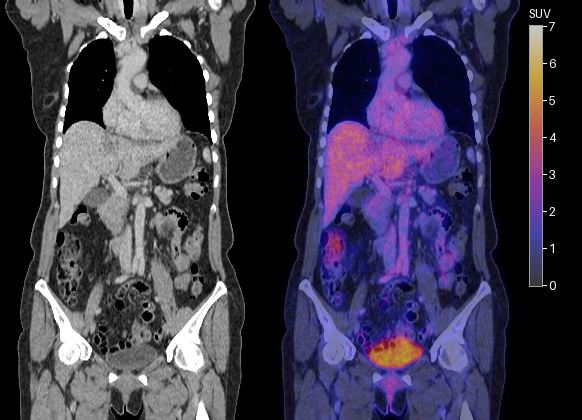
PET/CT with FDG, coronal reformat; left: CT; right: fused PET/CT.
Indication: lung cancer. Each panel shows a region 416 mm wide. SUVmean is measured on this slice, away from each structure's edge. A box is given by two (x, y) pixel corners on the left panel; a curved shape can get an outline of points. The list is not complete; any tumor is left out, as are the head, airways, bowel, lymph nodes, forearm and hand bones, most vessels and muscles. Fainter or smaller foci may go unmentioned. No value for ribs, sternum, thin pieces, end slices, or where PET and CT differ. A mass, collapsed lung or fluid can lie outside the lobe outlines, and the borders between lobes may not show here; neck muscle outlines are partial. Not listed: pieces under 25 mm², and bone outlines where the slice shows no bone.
The plane lies in the front part of the trunk.
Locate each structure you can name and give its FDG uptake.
Outlined structures:
- Bladder: (106, 343)-(156, 368); SUV up to 5.9 here
- Gallbladder: (83, 187)-(105, 205); mean SUV 0.8, well below the liver
- Liver: (57, 122)-(171, 228); mean SUV 3.1
- Lower lobe of the left lung: outline (195, 127) (207, 127) (209, 129) (211, 141) (205, 134) (203, 134) (199, 130) (191, 130)
- Lower lobe of the right lung: (62, 122)-(70, 132)
- Middle lobe of the right lung: (64, 94)-(109, 126); mean SUV 0.6, well below the liver
- Upper lobe of the left lung: (148, 36)-(208, 128); mean SUV 0.5, well below the liver
- Upper lobe of the right lung: (68, 39)-(114, 95); mean SUV 0.5, well below the liver
- Pancreas: (109, 193)-(127, 231) and (157, 187)-(172, 203); mean SUV 1.8, below the liver
- Spleen: (202, 146)-(210, 162)
- Stomach with its contents: (156, 137)-(196, 183); mean SUV 1.5, below the liver
- Left lobe of the thyroid: (132, 0)-(139, 18); mean SUV 1.5, below the liver
- Right lobe of the thyroid: (117, 0)-(124, 18)
- Heart muscle: outline (150, 97) (166, 99) (179, 112) (181, 130) (173, 140) (154, 140) (149, 138) (139, 125) (135, 114) (140, 116) (150, 130) (157, 135) (171, 135) (177, 126) (173, 112) (161, 102) (146, 102); mean SUV 2.0, below the liver
- Right atrium: (102, 94)-(132, 134); mean SUV 2.3, below the liver
- Left ventricle: (135, 101)-(176, 134); mean SUV 2.5, below the liver
- Right ventricle: (125, 116)-(148, 140); mean SUV 2.6, below the liver
- Aorta: (116, 51)-(146, 108) and (134, 197)-(144, 258); mean SUV 2.2, below the liver
- Left common iliac artery: (137, 259)-(143, 275)
- Left iliac artery: (154, 296)-(158, 301)
- Right iliac artery: (114, 274)-(127, 282) and (95, 307)-(100, 312)
- Right common iliac artery: (132, 261)-(136, 271)
- Left external iliac vein: (162, 322)-(167, 333)
- Right external iliac vein: (90, 319)-(94, 333)
- Right iliac vein: (121, 266)-(126, 271)
- IVC: (118, 225)-(129, 265); mean SUV 1.7, below the liver
- Portal or splenic vein: (104, 172)-(125, 196) and (153, 186)-(159, 192); mean SUV 2.2, below the liver
- Pulmonary artery: (133, 73)-(146, 89); mean SUV 2.1, below the liver
- Left gluteus medius: (212, 294)-(227, 353); mean SUV 0.6
- Right gluteus medius: (29, 302)-(42, 348); mean SUV 0.7
- Left gluteus minimus: (200, 307)-(211, 355); mean SUV 0.9
- Right gluteus minimus: (43, 298)-(55, 342); mean SUV 0.8
- Left iliopsoas muscle: outline (153, 259) (161, 262) (171, 279) (176, 309) (184, 306) (196, 306) (207, 294) (210, 294) (199, 310) (176, 333) (170, 331) (159, 303) (153, 276) (151, 275) (151, 261) and (188, 377)-(197, 393); mean SUV 0.8
- Right iliopsoas muscle: outline (95, 285) (100, 285) (99, 299) (85, 333) (80, 335) (71, 325) (56, 298) (64, 306) (81, 313) (85, 310) (88, 298) and (56, 366)-(69, 385); mean SUV 0.8
- Left iliac bone and acetabulum: outline (217, 281) (223, 283) (225, 291) (207, 307) (197, 328) (199, 342) (195, 344) (184, 342) (176, 350) (175, 348) (173, 349) (171, 359) (167, 361) (167, 352) (165, 351) (170, 341) (206, 303) (212, 295); mean SUV 1.1
- Left ischiopubic ramus: (139, 375)-(146, 385)
- Right iliac bone and acetabulum: outline (39, 279) (44, 279) (47, 290) (65, 315) (70, 327) (83, 337) (91, 347) (91, 355) (87, 359) (80, 357) (81, 354) (75, 344) (64, 342) (60, 338) (59, 324) (54, 316) (52, 306) (42, 292) (35, 288); mean SUV 1.2
- Right pubis: (109, 373)-(116, 381)
- Left clavicle: outline (161, 11) (166, 11) (167, 13) (164, 20) (157, 23) (154, 27) (147, 29) (142, 36) (141, 28) (143, 26) (148, 26) (153, 20) (153, 17); mean SUV 0.7
- Right clavicle: (98, 17)-(124, 38); mean SUV 1.2
- Left femur: (175, 341)-(202, 372) and (196, 401)-(207, 419); mean SUV 0.8
- Right femur: (59, 341)-(78, 365); mean SUV 0.9
- Left humerus: (209, 0)-(219, 8)
- Right ribs: (95, 32)-(105, 38) and (79, 45)-(85, 51) and (67, 64)-(70, 70) and (65, 84)-(68, 96) and (60, 107)-(64, 115) and (57, 122)-(61, 130) and (56, 139)-(61, 145) and (54, 156)-(58, 164) and (53, 176)-(55, 186)
- Left ribs: (160, 30)-(171, 35) and (184, 41)-(189, 48) and (197, 56)-(202, 63) and (202, 69)-(207, 80) and (206, 94)-(211, 104) and (209, 111)-(213, 121) and (211, 129)-(216, 141) and (212, 152)-(216, 160) and (214, 176)-(217, 185) and (211, 204)-(214, 209)